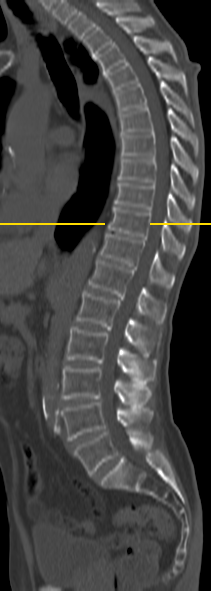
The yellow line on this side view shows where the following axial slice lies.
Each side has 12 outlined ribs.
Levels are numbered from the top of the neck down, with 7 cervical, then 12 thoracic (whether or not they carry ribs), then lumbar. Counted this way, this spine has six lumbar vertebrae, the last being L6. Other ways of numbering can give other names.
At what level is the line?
The slice is at T11.
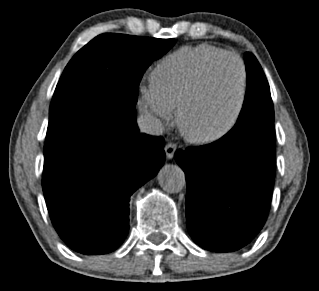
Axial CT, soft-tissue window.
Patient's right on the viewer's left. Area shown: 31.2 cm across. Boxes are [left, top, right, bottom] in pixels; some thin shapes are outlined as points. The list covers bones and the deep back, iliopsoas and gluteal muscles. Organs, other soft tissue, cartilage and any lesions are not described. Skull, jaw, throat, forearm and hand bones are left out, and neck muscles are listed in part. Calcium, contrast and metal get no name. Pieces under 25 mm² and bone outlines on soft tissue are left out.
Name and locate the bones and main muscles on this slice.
| Structure | Location |
|---|---|
| part of T10 | [154, 255, 160, 274] |
| T11 vertebra | [135, 189, 186, 256] |
| left 6th rib | [264, 67, 276, 100] |
| left 7th rib | [275, 123, 283, 143] |
| left 8th rib | [277, 155, 283, 174] |
| left 9th rib | [274, 187, 279, 210] |
| left 10th rib | [243, 231, 266, 256] |
| left 11th rib | [178, 229, 206, 256] |
| right 6th rib | [47, 69, 60, 96] |
| right 7th rib | [38, 118, 46, 139] |
| right 8th rib | [35, 154, 42, 174] |
| right 9th rib | [38, 194, 46, 220] |
| right 10th rib | [57, 243, 80, 260] |
| right 11th rib | [115, 229, 138, 257] |
| sternum | [154, 25, 178, 37] |
| left deep back muscles | [163, 254, 217, 271] |
| right deep back muscles | [112, 254, 153, 271] |